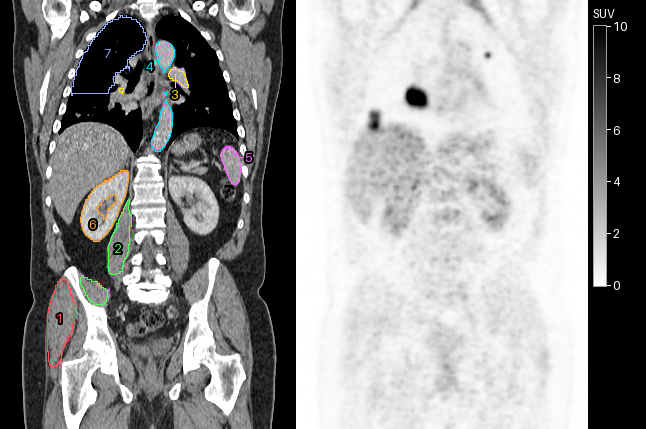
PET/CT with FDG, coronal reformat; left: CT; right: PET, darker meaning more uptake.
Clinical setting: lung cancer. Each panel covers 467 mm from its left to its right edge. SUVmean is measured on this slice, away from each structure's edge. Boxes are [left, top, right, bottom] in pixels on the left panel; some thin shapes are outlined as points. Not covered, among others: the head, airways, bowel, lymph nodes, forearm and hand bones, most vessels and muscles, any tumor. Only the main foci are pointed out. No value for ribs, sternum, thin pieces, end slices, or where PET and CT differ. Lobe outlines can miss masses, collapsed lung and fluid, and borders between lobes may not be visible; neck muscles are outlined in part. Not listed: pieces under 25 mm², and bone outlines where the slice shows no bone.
The plane lies in the middle of the trunk.
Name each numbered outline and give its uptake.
1: right gluteus medius, SUVmean 1.1
2: right iliopsoas, SUVmean 1.0
3: pulmonary artery, SUVmean 2.1, below the liver
4: aorta, SUVmean 1.6, below the liver
5: spleen, SUVmean 1.8, below the liver
6: right kidney, SUVmean 2.6, similar to the liver
7: right upper lobe, SUVmean 0.5, well below the liver
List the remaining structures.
Left adrenal gland: [169, 163, 176, 171]
Right adrenal gland: [123, 159, 129, 166]
Left kidney: [168, 176, 218, 233]; SUVmean 2.7, similar to the liver
Liver: [50, 122, 128, 224]; SUVmean 2.5 outside the focus
Left lower lobe: [166, 82, 237, 147]; SUVmean 0.5, well below the liver
Right lower lobe: outline 73,94 106,94 104,102 113,111 139,111 141,136 136,149 134,151 130,149 128,142 121,134 120,126 110,125 104,121 87,121 87,112 83,108 73,108 70,111 70,119 67,126 59,132 69,97; SUVmean 0.5, well below the liver
Left upper lobe: [156, 15, 223, 81]; SUVmean 0.5, well below the liver
Pancreas: [187, 167, 207, 173]
Stomach: [172, 133, 200, 154]; SUVmean 2.9, above the liver
Portal and splenic vein: [180, 161, 200, 168] and [204, 159, 206, 162]
Left gluteus medius: [214, 266, 245, 349]; SUVmean 1.0
Left gluteus minimus: outline 208,303 213,303 215,321 225,339 227,349 220,346 212,332 207,316; SUVmean 1.3
Right gluteus minimus: outline 79,305 87,318 87,331 84,333 84,340 81,346 65,359 64,356 76,332; SUVmean 1.5
Left psoas: [165, 204, 187, 271]; SUVmean 1.3
Left iliopsoas: [186, 272, 206, 302]; SUVmean 0.9
Left ilium and acetabulum: outline 210,259 218,260 215,280 205,313 206,323 212,333 213,344 199,347 196,350 195,353 200,364 197,368 188,370 185,374 183,372 183,345 190,327 190,309 194,303 204,297 208,286; SUVmean 1.0
Left inferior pubic (ischiopubic) ramus and ischium: [169, 382, 179, 398]; SUVmean 1.2
Right ilium and acetabulum: outline 69,266 75,268 84,297 94,305 101,307 105,315 106,331 114,347 117,379 112,374 107,374 101,370 103,362 101,352 98,349 89,349 84,346 88,329 87,311 71,281 64,274; SUVmean 1.0
Right inferior pubic (ischiopubic) ramus and ischium: [120, 384, 131, 402]; SUVmean 1.1
Sacrum: [129, 288, 166, 302]; SUVmean 1.5
Left clavicle: [193, 2, 203, 10]
Right clavicle: [90, 2, 100, 10]; SUVmean 0.6
Left femur: [194, 341, 244, 415]; SUVmean 0.8
Right femur: [61, 347, 104, 428]; SUVmean 0.9
Left humerus: [224, 0, 254, 25]; SUVmean 0.5
Right humerus: [42, 0, 70, 25]; SUVmean 0.5
Left scapula: [209, 6, 217, 14] and [252, 88, 256, 106] and [230, 22, 239, 29]
Right scapula: [51, 19, 69, 38] and [40, 71, 48, 111] and [80, 11, 87, 21]; SUVmean 1.1
Vertebrae (parts of 9 levels): [137, 0, 154, 1] and [139, 4, 156, 16] and [137, 155, 157, 160] and [134, 165, 161, 181] and [131, 184, 164, 203] and [131, 208, 165, 226] and [134, 230, 147, 243] and [150, 230, 162, 243] and [131, 253, 140, 263] and [157, 255, 164, 263] and outline 135,266 138,268 138,280 129,282 129,285 138,285 147,281 150,285 161,285 162,287 129,287 128,284 125,284 123,282 125,275 131,274 and [155, 274, 170, 286]; SUVmean 2.2
Right ribs: [132, 4, 136, 6] and [106, 11, 115, 20] and [87, 34, 94, 40] and [76, 51, 82, 57] and [69, 69, 75, 78] and [63, 86, 68, 96] and [59, 103, 65, 113] and [53, 120, 59, 132] and [49, 142, 54, 153] and [46, 167, 50, 177] and [46, 197, 49, 205] and [53, 223, 58, 231]
Left ribs: [179, 11, 190, 21] and [201, 32, 209, 38] and [216, 51, 222, 59] and [223, 71, 228, 81] and [228, 90, 234, 100] and [233, 111, 239, 119] and [238, 127, 243, 138] and [240, 146, 245, 156] and [243, 165, 246, 177] and [244, 193, 248, 201] and [238, 219, 242, 228]
On PET there is increased uptake at [173, 182, 181, 190], [191, 215, 202, 220] and [194, 185, 199, 192], in or next to the left kidney (highest among them: peak SUV 5.7 in this picture). Increased uptake in or close to the right kidney lies at [90, 208, 95, 214], [98, 225, 101, 228] and [115, 180, 122, 190]; brightest of these: peak SUV 5.7 in this picture.
Focal uptake in the chest, right of the midline, next to the right lower lobe and the right upper lobe, at [108, 84, 131, 110]: peak above SUV 10, the top of the scale. There is a focus of increased uptake at the edge of the liver (peak above SUV 10, the top of the scale), at [72, 111, 86, 132]. A focus of increased uptake lies in the left lung field, in or next to the left upper lobe, at [188, 52, 193, 57]; peak SUV 7.1 in this picture. Focal uptake in the lower neck, left of the midline, next to a left rib, at [173, 0, 187, 12]: peak SUV 4.9 in this picture. A focus of increased uptake lies in the lower neck, right of the midline, at [115, 0, 121, 8]; peak SUV 4.8 in this picture.